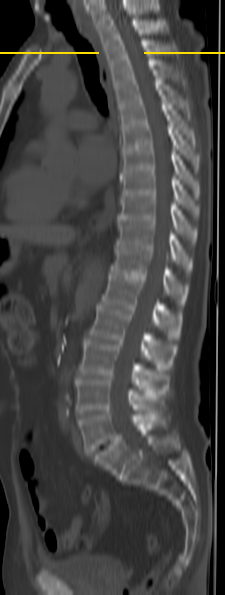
Sagittal CT along the spine; the yellow line, broken over the vertebra, marks the level of the next picture.
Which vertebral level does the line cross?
The line runs through the body of T3.
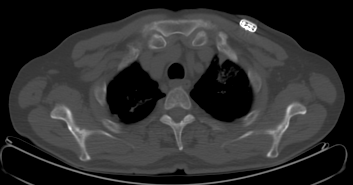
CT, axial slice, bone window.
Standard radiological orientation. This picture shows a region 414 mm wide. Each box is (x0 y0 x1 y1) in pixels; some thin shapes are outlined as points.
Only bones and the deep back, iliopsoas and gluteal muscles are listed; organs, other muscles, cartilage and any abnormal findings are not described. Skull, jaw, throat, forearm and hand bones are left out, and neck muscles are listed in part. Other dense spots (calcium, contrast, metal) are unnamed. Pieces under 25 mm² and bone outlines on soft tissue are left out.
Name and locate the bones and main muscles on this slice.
[{"structure": "T3 vertebra", "location": "(164 88 190 109) and outline 162,117 175,123 193,118 191,122 181,129 180,149 173,129 160,120"}, {"structure": "part of T4", "location": "(184 115 192 118) and (163 115 170 118)"}, {"structure": "left 1st rib", "location": "(218 44 236 61)"}, {"structure": "left 2nd rib", "location": "(248 71 260 92)"}, {"structure": "left 3rd rib", "location": "(243 111 256 125)"}, {"structure": "left 4th rib", "location": "(201 118 224 129)"}, {"structure": "right 1st rib", "location": "(119 46 138 69)"}, {"structure": "right 2nd rib", "location": "(95 84 105 105)"}, {"structure": "right 3rd rib", "location": "(105 120 120 132)"}, {"structure": "sternum", "location": "(152 19 202 37)"}, {"structure": "left clavicle", "location": "(192 30 208 45)"}, {"structure": "right clavicle", "location": "(147 33 166 48)"}, {"structure": "left scapula", "location": "outline 294,101 302,104 306,111 290,119 278,144 276,156 267,155 272,144 272,138 267,133 243,136 250,131 276,125 282,119 287,105"}, {"structure": "right scapula", "location": "outline 57,104 66,105 80,126 101,130 111,136 103,133 89,135 85,140 86,151 90,157 88,159 80,158 80,148 66,123 51,117 51,111"}, {"structure": "left deep back muscles", "location": "(183 126 207 146)"}, {"structure": "right deep back muscles", "location": "(146 126 173 147)"}]